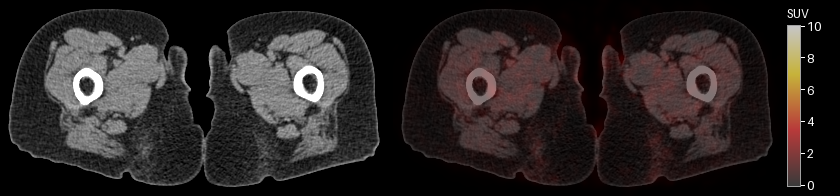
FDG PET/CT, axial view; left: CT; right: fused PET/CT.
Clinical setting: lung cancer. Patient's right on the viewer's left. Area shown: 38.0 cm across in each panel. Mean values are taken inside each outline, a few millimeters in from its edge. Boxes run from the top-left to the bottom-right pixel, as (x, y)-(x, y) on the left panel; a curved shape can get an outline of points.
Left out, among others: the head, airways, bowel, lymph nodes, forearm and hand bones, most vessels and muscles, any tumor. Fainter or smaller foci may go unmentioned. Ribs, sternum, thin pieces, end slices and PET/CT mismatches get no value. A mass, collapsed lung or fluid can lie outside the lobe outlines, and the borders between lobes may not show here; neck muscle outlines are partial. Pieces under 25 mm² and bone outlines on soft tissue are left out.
Upper thighs.
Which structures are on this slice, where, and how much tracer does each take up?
Outlined structures:
- Left gluteus maximus: (300, 117)-(330, 153); SUVmean 0.5
- Right gluteus maximus: (68, 119)-(119, 155); SUVmean 0.5
- Left femur: (293, 66)-(323, 101); SUVmean 0.6
- Right femur: (73, 68)-(103, 104); SUVmean 0.7